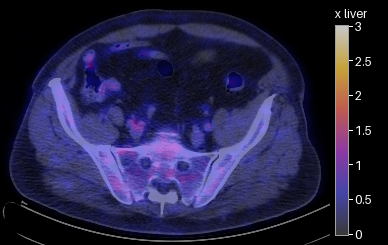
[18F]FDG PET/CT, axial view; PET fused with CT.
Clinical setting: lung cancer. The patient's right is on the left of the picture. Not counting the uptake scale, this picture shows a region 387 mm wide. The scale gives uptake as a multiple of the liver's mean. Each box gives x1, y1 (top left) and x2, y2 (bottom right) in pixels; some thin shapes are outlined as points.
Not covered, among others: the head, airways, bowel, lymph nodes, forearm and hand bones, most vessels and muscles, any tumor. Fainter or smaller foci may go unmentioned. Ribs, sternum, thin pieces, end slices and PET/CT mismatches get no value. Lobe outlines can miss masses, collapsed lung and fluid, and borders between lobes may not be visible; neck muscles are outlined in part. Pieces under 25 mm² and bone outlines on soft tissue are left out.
The slice passes through the pelvis.
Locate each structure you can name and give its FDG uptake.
Structures:
Left iliac artery: x1=204 y1=124 x2=210 y2=131
Right iliac artery: x1=127 y1=120 x2=133 y2=126
Left iliac vein: x1=191 y1=130 x2=203 y2=145
Right iliac vein: x1=129 y1=125 x2=141 y2=137
Left deep back muscles: x1=168 y1=205 x2=188 y2=215
Right deep back muscles: x1=134 y1=201 x2=157 y2=214; mean uptake 0.4 times the liver's
Left gluteus maximus: x1=204 y1=180 x2=282 y2=216; mean uptake 0.3 times the liver's
Right gluteus maximus: x1=44 y1=173 x2=116 y2=212; mean uptake 0.3 times the liver's
Left gluteus medius: x1=230 y1=111 x2=298 y2=181; mean uptake 0.3 times the liver's
Right gluteus medius: outline 35,108 41,109 51,132 60,142 94,165 99,173 98,180 90,180 70,170 50,167 40,160 29,129 30,115; mean uptake 0.4 times the liver's
Left gluteus minimus: outline 276,101 281,102 287,111 273,139 262,151 247,156 266,132 271,107; mean uptake 0.3 times the liver's
Right gluteus minimus: outline 47,95 51,98 60,125 77,147 63,141 52,129 45,108
Left iliopsoas: x1=210 y1=91 x2=268 y2=146; mean uptake 0.4 times the liver's
Right iliopsoas: x1=72 y1=107 x2=123 y2=144; mean uptake 0.4 times the liver's
Left ilium: outline 272,95 274,97 268,124 262,137 240,158 214,197 202,206 195,206 199,190 218,157 216,154 221,149 236,144 246,135 266,100; mean uptake 0.7 times the liver's
Right ilium: outline 56,78 59,79 77,130 94,143 109,146 128,189 128,203 113,196 92,157 64,129 49,86 49,82; mean uptake 0.7 times the liver's
Sacrum: x1=112 y1=132 x2=216 y2=214; mean uptake 0.8 times the liver's